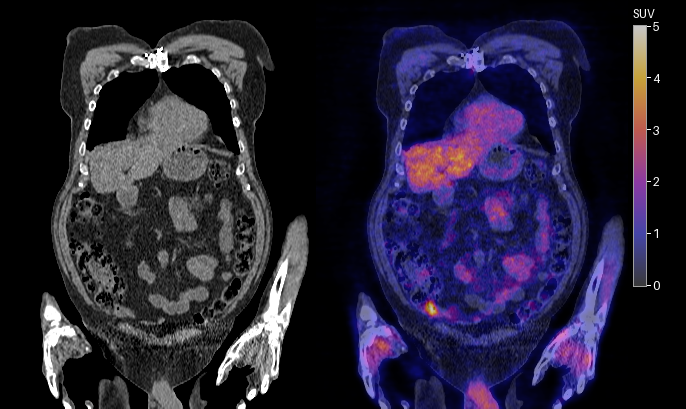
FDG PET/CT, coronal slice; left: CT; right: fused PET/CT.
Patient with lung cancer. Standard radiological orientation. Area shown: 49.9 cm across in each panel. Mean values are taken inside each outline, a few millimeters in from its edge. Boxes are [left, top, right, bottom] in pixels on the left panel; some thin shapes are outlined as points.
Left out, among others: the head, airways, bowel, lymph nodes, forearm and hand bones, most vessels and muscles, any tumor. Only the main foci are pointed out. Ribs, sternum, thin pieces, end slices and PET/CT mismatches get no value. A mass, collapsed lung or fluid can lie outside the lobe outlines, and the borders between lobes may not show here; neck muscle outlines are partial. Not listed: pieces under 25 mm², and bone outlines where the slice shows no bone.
The plane lies in the front part of the trunk.
| Structure | Location | Uptake |
|---|---|---|
| liver | [89, 135, 181, 192] | mean SUV 2.7 |
| lower lobe of the right lung | [88, 146, 93, 149] | - |
| middle lobe of the right lung | [87, 96, 148, 147] | mean SUV 0.4 |
| upper lobe of the left lung | [162, 66, 238, 151] | mean SUV 0.4 |
| upper lobe of the right lung | [100, 71, 156, 97] | mean SUV 0.4 |
| stomach with its contents | [162, 143, 207, 181] and [116, 186, 138, 205] | mean SUV 1.1 |
| heart muscle | [180, 105, 209, 140] | mean SUV 1.6 |
| right atrium | [139, 118, 142, 125] | - |
| left ventricle | [188, 113, 203, 132] | mean SUV 1.8 |
| right ventricle | [148, 94, 189, 138] | mean SUV 1.9 |
| portal or splenic vein | [124, 167, 128, 168] | - |
| sternum | [147, 49, 167, 70] | - |
| right ribs | [108, 71, 117, 76] and [94, 84, 100, 93] and [89, 101, 95, 110] and [84, 120, 90, 128] and [80, 143, 84, 153] and [80, 163, 87, 175] | - |
| left ribs | [188, 56, 199, 63] and [212, 69, 219, 76] and [224, 83, 229, 93] and [230, 99, 234, 108] and [232, 118, 238, 127] and [238, 141, 243, 151] and [236, 163, 243, 173] | - |
Further areas of uptake in the abdomen or pelvis: [112, 304, 118, 312]; SUV up to 4.9 here.